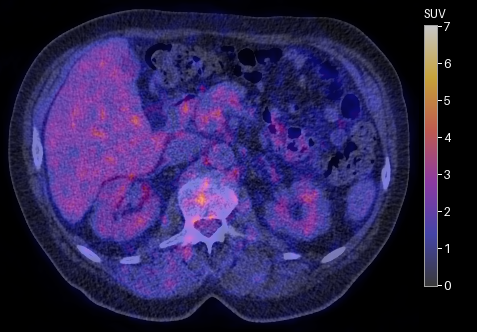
FDG PET/CT, axial slice; fused image.
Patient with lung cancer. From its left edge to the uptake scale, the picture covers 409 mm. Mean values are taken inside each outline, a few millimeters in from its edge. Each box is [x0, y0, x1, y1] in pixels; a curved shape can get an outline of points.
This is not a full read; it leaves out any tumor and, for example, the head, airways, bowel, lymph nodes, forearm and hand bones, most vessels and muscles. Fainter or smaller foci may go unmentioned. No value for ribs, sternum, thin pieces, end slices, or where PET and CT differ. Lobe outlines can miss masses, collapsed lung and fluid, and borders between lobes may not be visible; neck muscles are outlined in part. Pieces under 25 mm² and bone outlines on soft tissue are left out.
Abdomen.
Gallbladder, [121, 50, 139, 79], mean SUV 2.0, below the liver. The left kidney is at [264, 180, 331, 240], mean SUV 2.1, similar to the liver. Right kidney [90, 179, 159, 240]: mean SUV 2.3, similar to the liver. Liver [44, 37, 163, 223]: mean SUV 2.4. Pancreas, [195, 82, 237, 132], mean SUV 2.2, similar to the liver. Spleen [346, 180, 374, 219]: mean SUV 1.5, below the liver. Aorta, [207, 142, 234, 167], mean SUV 1.6, below the liver. IVC [164, 133, 202, 164]: mean SUV 1.5, below the liver. The left paraspinal muscles are at [217, 242, 299, 296], mean SUV 1.0. Right paraspinal muscles, [121, 250, 205, 295], mean SUV 1.5. Left psoas muscle, [238, 194, 256, 224], mean SUV 1.4. The right psoas muscle is at [163, 199, 179, 229], mean SUV 0.9. Vertebra [160, 182, 237, 252]: mean SUV 2.2. Right ribs: [32, 127, 42, 166] and [77, 245, 99, 261] and [120, 256, 137, 263]. Left ribs at [381, 156, 390, 187] and [323, 247, 345, 261] and [284, 253, 299, 258].